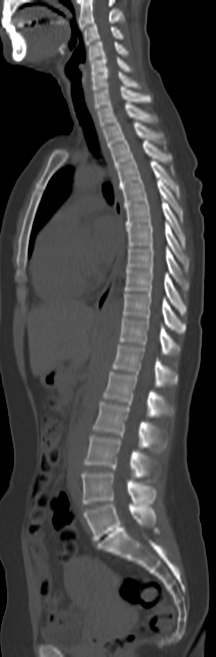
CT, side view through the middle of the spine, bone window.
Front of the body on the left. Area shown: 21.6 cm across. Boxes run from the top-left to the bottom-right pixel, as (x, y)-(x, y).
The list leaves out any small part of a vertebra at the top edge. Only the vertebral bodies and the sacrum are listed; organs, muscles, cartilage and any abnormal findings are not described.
Vertebral bodies, top to bottom:
C2: (78, 0)-(94, 29) (cut by the top edge)
C3: (84, 27)-(97, 41)
C4: (89, 44)-(102, 56)
C5: (92, 60)-(105, 72)
C6: (93, 75)-(106, 86)
C7: (95, 93)-(108, 104)
T1: (99, 108)-(113, 123)
T2: (105, 126)-(122, 142)
T3: (111, 144)-(130, 161)
T4: (117, 164)-(137, 182)
T5: (123, 183)-(145, 201)
T6: (126, 204)-(150, 222)
T7: (128, 225)-(150, 245)
T8: (128, 249)-(152, 267)
T9: (126, 273)-(150, 290)
T10: (125, 294)-(150, 317)
T11: (120, 321)-(148, 342)
T12: (114, 345)-(142, 371)
L1: (106, 374)-(136, 401)
L2: (96, 403)-(127, 432)
L3: (86, 438)-(119, 464)
L4: (83, 474)-(112, 501)
L5: (86, 505)-(117, 536)
Sacrum and coccyx: (98, 525)-(186, 644)